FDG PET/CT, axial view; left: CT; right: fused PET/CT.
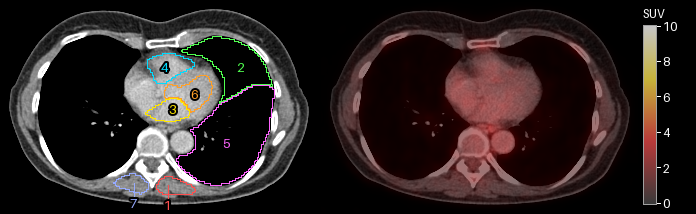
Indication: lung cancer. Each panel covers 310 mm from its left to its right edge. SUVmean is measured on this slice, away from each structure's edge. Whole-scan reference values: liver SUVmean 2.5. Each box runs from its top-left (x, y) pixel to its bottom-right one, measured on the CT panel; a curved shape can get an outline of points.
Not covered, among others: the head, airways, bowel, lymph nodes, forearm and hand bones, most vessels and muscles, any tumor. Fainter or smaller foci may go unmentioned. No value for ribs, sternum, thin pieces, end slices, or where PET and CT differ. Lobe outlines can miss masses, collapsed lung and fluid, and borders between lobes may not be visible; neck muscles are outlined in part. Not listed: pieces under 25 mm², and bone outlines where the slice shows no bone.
Thoracic level.
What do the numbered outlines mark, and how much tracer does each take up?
1: left paraspinal muscles, mean SUV 0.9
2: upper lobe of the left lung, mean SUV 0.4, well below the liver
3: left atrium, mean SUV 2.0, below the liver
4: right ventricle, mean SUV 1.4, below the liver
5: lower lobe of the left lung, mean SUV 0.6, well below the liver
6: left ventricle, mean SUV 1.6, below the liver
7: right paraspinal muscles, mean SUV 1.0
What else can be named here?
Lower lobe of the right lung: (38, 82) to (146, 178); mean SUV 0.5, well below the liver
Middle lobe of the right lung: (42, 36) to (138, 97); mean SUV 0.4, well below the liver
Heart muscle: outline (199, 65) (212, 65) (220, 72) (223, 92) (211, 112) (193, 118) (190, 113) (200, 109) (212, 94) (209, 76) (196, 75) (180, 86) (169, 81); mean SUV 1.4, below the liver
Right atrium: (121, 65) to (155, 109); mean SUV 1.8, below the liver
Aorta: (170, 130) to (194, 154); mean SUV 2.1, below the liver
Left scapula: (274, 131) to (284, 144)
Sternum: (146, 37) to (178, 47)
Vertebrae (parts of two levels): (136, 161) to (144, 168) and (159, 162) to (168, 169) and (136, 167) to (166, 186)
Right ribs: (62, 33) to (84, 43) and (38, 62) to (49, 77) and (33, 93) to (38, 112) and (41, 136) to (60, 171) and (109, 151) to (137, 175)
Left ribs: (250, 44) to (268, 61) and (275, 82) to (280, 97) and (272, 112) to (277, 132) and (166, 154) to (195, 181) and (230, 156) to (263, 188)